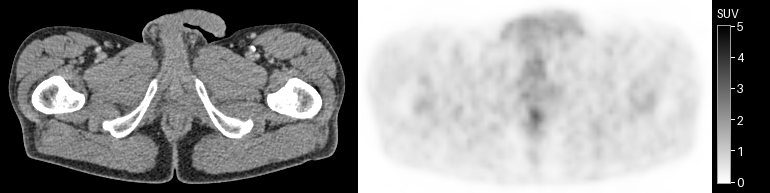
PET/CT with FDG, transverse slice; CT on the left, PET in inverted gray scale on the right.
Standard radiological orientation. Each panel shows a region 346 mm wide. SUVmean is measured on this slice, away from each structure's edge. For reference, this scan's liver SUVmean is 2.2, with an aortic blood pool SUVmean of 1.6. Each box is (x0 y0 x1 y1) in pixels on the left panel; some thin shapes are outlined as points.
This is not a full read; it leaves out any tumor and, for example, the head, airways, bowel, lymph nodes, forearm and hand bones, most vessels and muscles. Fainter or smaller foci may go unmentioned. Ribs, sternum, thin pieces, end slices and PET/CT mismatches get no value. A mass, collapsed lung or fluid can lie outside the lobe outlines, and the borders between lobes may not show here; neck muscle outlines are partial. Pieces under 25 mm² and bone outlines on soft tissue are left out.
Pelvis.
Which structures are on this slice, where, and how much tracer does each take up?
The left gluteus maximus is at (196 125 322 170), SUVmean about 0.6. Right gluteus maximus (37 123 155 169): SUVmean about 0.6. Left iliopsoas at (273 71 284 81). Left inferior pubic (ischiopubic) ramus and ischium outline 195,79 202,82 209,101 218,112 227,118 251,121 251,129 239,138 224,135 215,126 198,95: SUVmean about 0.9. Right inferior pubic (ischiopubic) ramus and ischium, outline 152,81 156,81 156,91 136,126 123,137 114,137 103,124 130,115 143,100, SUVmean about 0.8. The left femur is at (268 78 321 118), SUVmean about 0.8. The right femur is at (32 76 84 113), SUVmean about 0.7.